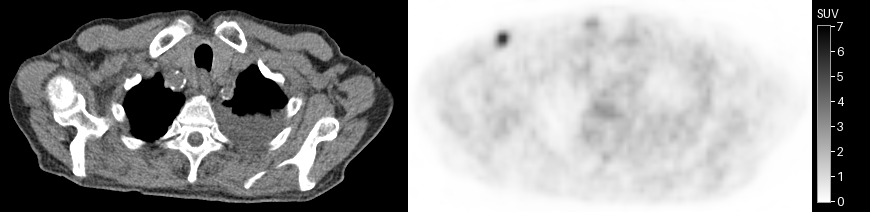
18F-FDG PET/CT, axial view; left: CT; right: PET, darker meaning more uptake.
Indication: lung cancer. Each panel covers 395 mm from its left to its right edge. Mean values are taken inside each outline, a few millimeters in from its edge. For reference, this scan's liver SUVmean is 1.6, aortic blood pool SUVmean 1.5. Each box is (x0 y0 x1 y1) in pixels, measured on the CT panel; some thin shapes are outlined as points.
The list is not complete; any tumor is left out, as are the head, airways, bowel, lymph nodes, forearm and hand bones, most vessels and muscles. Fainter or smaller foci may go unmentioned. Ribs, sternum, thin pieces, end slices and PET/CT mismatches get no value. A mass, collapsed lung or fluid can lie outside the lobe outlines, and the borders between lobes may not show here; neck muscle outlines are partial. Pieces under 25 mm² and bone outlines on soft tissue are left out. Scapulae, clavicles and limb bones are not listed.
Lower neck and top of the chest.
On this slice:
Left upper lobe: (225 66 285 116); SUVmean 0.7, below the liver
Right upper lobe: (124 75 184 140); SUVmean 0.5, well below the liver
Left deep back muscles: (200 153 231 180); SUVmean 0.9
Right deep back muscles: (154 150 188 178); SUVmean 0.7
Vertebrae (parts of two levels): (178 96 214 125) and outline 181,127 208,129 210,137 222,144 222,148 211,149 200,158 194,180 189,180 191,161 188,156 177,148 163,148 163,144 181,134; SUVmean 2.2
Right ribs: (124 75 140 89) and (112 106 123 120) and (164 120 179 137) and (123 138 144 148)
Left ribs: (258 61 284 83) and (288 99 301 115) and (214 125 226 140) and (271 129 290 149)
There is a focus of increased uptake in the lower neck or upper chest, right of the midline (peak SUV 5.6 in this picture), at (88 32 100 46).